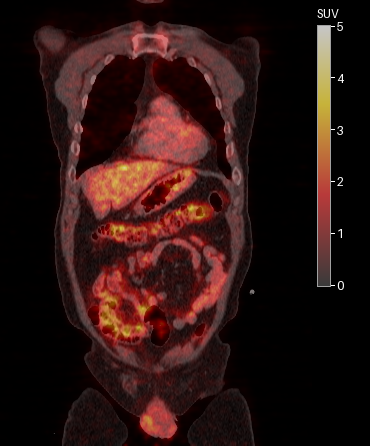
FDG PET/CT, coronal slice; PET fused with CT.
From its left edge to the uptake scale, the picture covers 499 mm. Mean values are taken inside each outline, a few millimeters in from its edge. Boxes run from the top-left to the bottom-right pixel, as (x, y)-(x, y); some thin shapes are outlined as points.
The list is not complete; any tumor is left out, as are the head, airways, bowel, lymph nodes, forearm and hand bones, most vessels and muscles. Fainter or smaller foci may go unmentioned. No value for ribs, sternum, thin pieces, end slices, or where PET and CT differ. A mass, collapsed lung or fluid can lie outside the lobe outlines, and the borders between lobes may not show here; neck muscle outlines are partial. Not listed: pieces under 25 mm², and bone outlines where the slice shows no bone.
The plane lies in the front part of the trunk.
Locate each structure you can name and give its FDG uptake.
[{"structure": "liver", "location": "(82, 159)-(176, 218)", "uptake": "SUVmean 2.2"}, {"structure": "right lower lobe", "location": "(77, 172)-(79, 175)"}, {"structure": "right middle lobe", "location": "(77, 105)-(135, 171)", "uptake": "SUVmean 0.3"}, {"structure": "left upper lobe", "location": "outline (158, 60) (163, 60) (167, 64) (182, 60) (185, 66) (192, 67) (201, 75) (213, 97) (213, 106) (222, 122) (223, 156) (228, 167) (228, 175) (221, 170) (218, 164) (218, 142) (216, 139) (191, 115) (189, 110) (183, 108) (174, 96) (169, 95) (158, 87) (154, 78) (154, 66)", "uptake": "SUVmean 0.3"}, {"structure": "right upper lobe", "location": "(88, 58)-(143, 106)", "uptake": "SUVmean 0.3"}, {"structure": "stomach", "location": "(135, 169)-(195, 215)", "uptake": "SUVmean 1.6"}, {"structure": "myocardium", "location": "(183, 126)-(208, 156)", "uptake": "SUVmean 1.5"}, {"structure": "right ventricle", "location": "(139, 97)-(195, 162)", "uptake": "SUVmean 1.3"}, {"structure": "sternum", "location": "(133, 34)-(166, 55)"}, {"structure": "right ribs", "location": "(105, 56)-(114, 63) and (91, 77)-(95, 83) and (82, 96)-(87, 108) and (75, 124)-(82, 132) and (71, 141)-(79, 153) and (69, 167)-(75, 181)"}, {"structure": "left ribs", "location": "(190, 58)-(194, 66) and (204, 75)-(209, 83) and (214, 97)-(219, 110) and (223, 124)-(229, 132) and (225, 142)-(231, 156) and (233, 167)-(240, 179)"}]